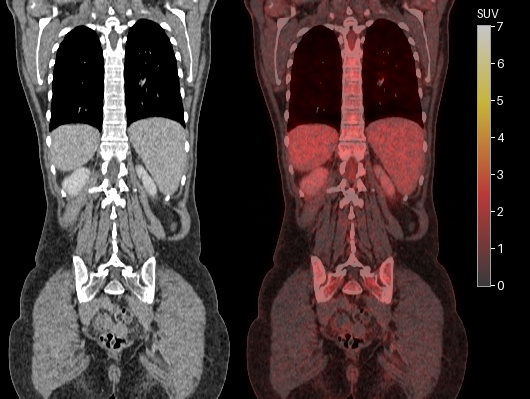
[18F]FDG PET/CT, coronal slice; left: CT; right: fused PET/CT.
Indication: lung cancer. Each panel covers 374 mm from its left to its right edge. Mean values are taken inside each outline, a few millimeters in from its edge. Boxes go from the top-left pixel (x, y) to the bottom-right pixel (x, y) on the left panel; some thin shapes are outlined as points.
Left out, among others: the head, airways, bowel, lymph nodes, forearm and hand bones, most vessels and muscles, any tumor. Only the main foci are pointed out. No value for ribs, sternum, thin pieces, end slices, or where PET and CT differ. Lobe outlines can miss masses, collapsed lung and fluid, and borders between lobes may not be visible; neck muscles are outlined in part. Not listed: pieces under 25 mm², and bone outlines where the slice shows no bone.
The plane lies in the back part of the trunk.
| Structure | Location | Uptake |
|---|---|---|
| left kidney | (135, 167) to (156, 194) | SUVmean about 1.8, similar to the liver |
| right kidney | (62, 169) to (89, 194) | SUVmean about 1.9, similar to the liver |
| liver | (51, 126) to (98, 169) | SUVmean about 2.0 |
| left lower lobe | (124, 28) to (184, 126) | SUVmean about 0.6, well below the liver |
| right lower lobe | (50, 47) to (103, 130) | SUVmean about 0.6, well below the liver |
| left upper lobe | outline (142, 19) (143, 21) (155, 22) (162, 28) (169, 42) (159, 36) (151, 35) (143, 29) (132, 27) (135, 22) | - |
| right upper lobe | (57, 26) to (98, 55) | SUVmean about 0.4, well below the liver |
| spleen | (130, 118) to (184, 194) | SUVmean about 1.8, similar to the liver |
| left deep back muscles | (118, 193) to (152, 265) and (113, 0) to (129, 18) | SUVmean about 0.7 |
| right deep back muscles | (76, 202) to (111, 267) and (91, 0) to (107, 21) | SUVmean about 0.6 |
| left gluteus maximus | (146, 268) to (203, 398) | SUVmean about 0.6 |
| right gluteus maximus | (33, 268) to (84, 392) | SUVmean about 0.5 |
| left ilium | (141, 257) to (154, 302) | SUVmean about 1.8 |
| right ilium | (73, 257) to (86, 301) | SUVmean about 1.8 |
| sacrum | outline (111, 259) (118, 259) (121, 266) (128, 266) (131, 268) (132, 273) (138, 273) (138, 284) (146, 288) (145, 301) (139, 299) (130, 289) (124, 275) (116, 267) (113, 267) (112, 271) (110, 269) (104, 275) (92, 297) (87, 301) (83, 301) (83, 296) (85, 295) (83, 287) (86, 287) (90, 282) (90, 273) (96, 273) (99, 266) (103, 266) (103, 269) (106, 270) and (104, 281) to (123, 293) | SUVmean about 1.7 |
| right humerus | (30, 0) to (34, 6) | - |
| left scapula | outline (166, 4) (167, 4) (167, 5) (169, 7) (170, 7) (170, 8) (171, 9) (172, 8) (172, 7) (178, 7) (179, 6) (180, 6) (184, 13) (184, 27) (185, 28) (185, 31) (187, 34) (187, 38) (188, 39) (188, 44) (189, 45) (189, 50) (190, 51) (190, 57) (191, 58) (191, 78) (190, 79) (190, 80) (188, 80) (188, 77) (189, 76) (189, 73) (190, 72) (190, 52) (188, 50) (188, 45) (187, 44) (187, 39) (186, 38) (186, 36) (185, 35) (185, 28) (184, 27) (182, 22) (180, 20) (180, 19) (179, 18) (178, 18) (178, 17) (177, 16) (176, 16) (176, 15) (175, 14) (174, 14) (174, 13) (173, 12) (172, 12) (172, 11) (171, 10) (169, 10) (169, 9) (168, 8) (167, 8) (167, 7) (166, 6) (165, 6) (166, 5) | SUVmean about 1.0 |
| right scapula | outline (41, 17) (43, 17) (44, 19) (45, 19) (46, 17) (48, 17) (49, 20) (47, 23) (43, 26) (43, 29) (42, 31) (40, 32) (40, 36) (39, 37) (39, 44) (37, 49) (37, 70) (39, 73) (39, 78) (41, 81) (40, 83) (38, 83) (38, 79) (37, 78) (37, 66) (36, 65) (36, 52) (37, 51) (37, 43) (38, 42) (38, 34) (39, 33) (39, 21) and (53, 7) to (56, 14) | - |
| vertebrae (parts of 16 levels) | (109, 7) to (113, 14) and (126, 9) to (129, 14) and (92, 13) to (94, 18) and (105, 17) to (118, 25) and (96, 26) to (110, 35) and (115, 26) to (126, 33) and (105, 36) to (112, 53) and (115, 39) to (121, 53) and (104, 54) to (122, 68) and (104, 69) to (123, 81) and (104, 82) to (123, 95) and (104, 97) to (124, 108) and (104, 111) to (125, 123) and (102, 126) to (126, 139) and (101, 142) to (127, 160) and (102, 163) to (106, 173) and (118, 165) to (126, 177) and (88, 178) to (106, 192) and (120, 178) to (127, 190) and (104, 187) to (120, 203) and (121, 199) to (125, 207) and (102, 200) to (103, 207) and (110, 206) to (115, 218) and (112, 223) to (115, 237) and (112, 240) to (117, 252) | SUVmean about 2.0 |
| right ribs | (87, 24) to (95, 29) and (59, 28) to (70, 36) and (100, 36) to (104, 44) and (52, 43) to (57, 51) and (49, 60) to (54, 66) and (48, 75) to (51, 83) and (48, 90) to (51, 100) and (46, 111) to (50, 121) and (46, 137) to (49, 145) and (51, 167) to (54, 173) and (61, 191) to (65, 196) | - |
| left ribs | (126, 21) to (132, 25) and (160, 22) to (169, 31) and (122, 36) to (125, 42) and (170, 37) to (176, 44) and (175, 52) to (179, 61) and (177, 69) to (181, 78) and (180, 88) to (183, 98) and (184, 112) to (187, 121) and (185, 142) to (188, 151) and (181, 176) to (184, 183) and (165, 195) to (168, 199) | - |